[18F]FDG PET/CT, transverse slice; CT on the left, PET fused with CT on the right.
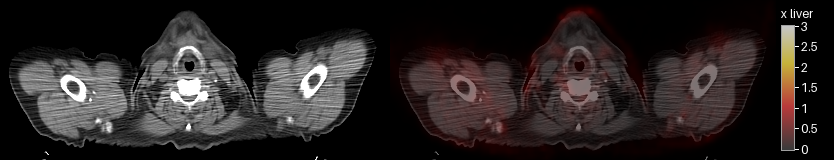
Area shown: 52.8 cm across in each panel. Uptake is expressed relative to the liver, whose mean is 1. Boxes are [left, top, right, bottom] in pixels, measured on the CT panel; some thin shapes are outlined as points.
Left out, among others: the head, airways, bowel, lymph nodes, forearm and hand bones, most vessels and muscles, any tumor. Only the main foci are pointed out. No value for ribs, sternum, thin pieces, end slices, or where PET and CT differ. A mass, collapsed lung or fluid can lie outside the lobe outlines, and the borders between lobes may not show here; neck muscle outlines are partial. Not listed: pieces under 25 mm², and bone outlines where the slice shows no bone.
Middle of the neck.
[{"structure": "left humerus", "location": "[301, 65, 327, 96]", "uptake": "about 0.1 x liver"}, {"structure": "right humerus", "location": "[61, 75, 85, 101]", "uptake": "about 0.2 x liver"}, {"structure": "cervical vertebrae (parts of two levels)", "location": "[178, 80, 198, 94] and outline 198,84 200,86 198,91 205,91 207,94 204,100 198,99 189,106 179,100 174,101 171,97 171,92 174,92 184,102 192,102 198,96 197,93 193,93 and [178, 85, 181, 92]"}]